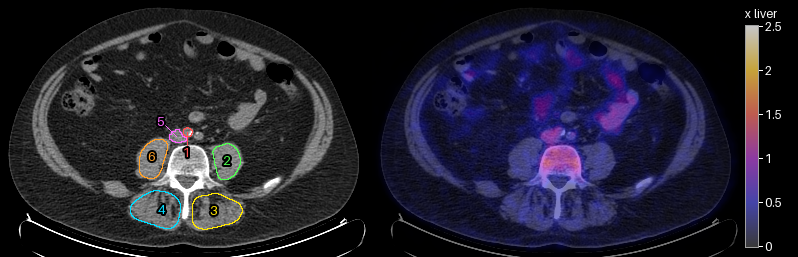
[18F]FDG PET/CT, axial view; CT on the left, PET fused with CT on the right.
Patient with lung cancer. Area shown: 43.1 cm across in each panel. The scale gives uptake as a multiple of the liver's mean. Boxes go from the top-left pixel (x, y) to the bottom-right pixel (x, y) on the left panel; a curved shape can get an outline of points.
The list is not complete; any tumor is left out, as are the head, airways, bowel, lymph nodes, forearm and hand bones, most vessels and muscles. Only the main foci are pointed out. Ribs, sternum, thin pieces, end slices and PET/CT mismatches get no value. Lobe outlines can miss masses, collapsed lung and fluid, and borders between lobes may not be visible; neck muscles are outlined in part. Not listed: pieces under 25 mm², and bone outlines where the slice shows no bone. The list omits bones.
Level of the iliac crests.
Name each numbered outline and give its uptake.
1: right common iliac artery
2: left psoas muscle, about 0.3 x liver
3: left paraspinal muscles, about 0.3 x liver
4: right paraspinal muscles, about 0.3 x liver
5: IVC
6: right psoas muscle, about 0.3 x liver
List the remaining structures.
Left common iliac artery: (194, 132) to (202, 140)